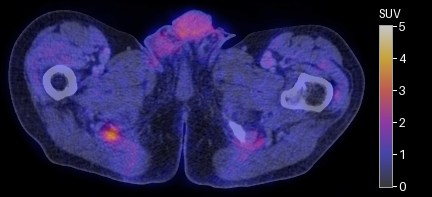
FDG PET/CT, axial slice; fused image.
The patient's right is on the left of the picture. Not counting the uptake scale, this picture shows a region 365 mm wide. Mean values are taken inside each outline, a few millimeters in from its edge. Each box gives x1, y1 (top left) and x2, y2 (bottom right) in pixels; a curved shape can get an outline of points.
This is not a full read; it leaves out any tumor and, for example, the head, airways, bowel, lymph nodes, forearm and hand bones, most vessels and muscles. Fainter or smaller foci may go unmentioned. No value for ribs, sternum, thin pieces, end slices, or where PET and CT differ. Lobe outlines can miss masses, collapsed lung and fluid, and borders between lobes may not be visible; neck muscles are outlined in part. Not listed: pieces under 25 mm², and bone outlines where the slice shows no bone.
The slice passes through the pelvis.
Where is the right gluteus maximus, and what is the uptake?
At x1=45 y1=113 x2=147 y2=171; mean SUV 0.9.
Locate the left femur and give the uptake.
At x1=281 y1=73 x2=332 y2=112; mean SUV 0.6.
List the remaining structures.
Left ischium: x1=228 y1=121 x2=244 y2=141
Right femur: x1=43 y1=64 x2=76 y2=100; mean SUV 0.6
Left gluteus maximus: x1=216 y1=121 x2=324 y2=178; mean SUV 0.8